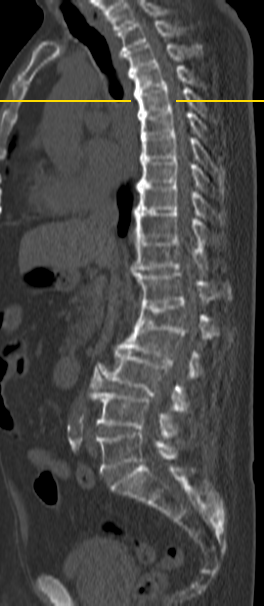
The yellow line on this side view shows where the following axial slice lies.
The line crosses the T5 vertebral body.
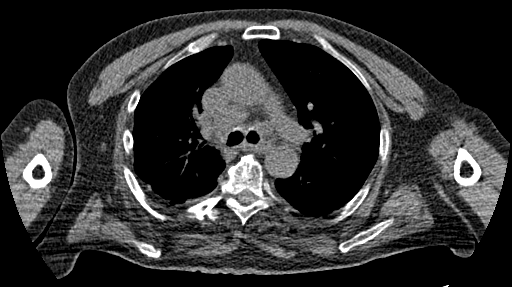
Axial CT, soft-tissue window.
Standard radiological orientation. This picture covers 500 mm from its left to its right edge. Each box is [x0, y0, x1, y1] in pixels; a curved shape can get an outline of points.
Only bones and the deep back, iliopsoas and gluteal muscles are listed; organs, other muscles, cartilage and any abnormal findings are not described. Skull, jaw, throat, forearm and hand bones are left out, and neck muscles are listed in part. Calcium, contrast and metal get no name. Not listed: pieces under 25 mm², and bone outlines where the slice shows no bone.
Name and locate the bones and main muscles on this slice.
On this slice:
- T5 vertebra: [227, 156, 272, 223]
- Part of T6: [209, 210, 217, 218]
- Left 3rd rib: [332, 51, 370, 89]
- Left 4th rib: [380, 130, 388, 159]
- Left 5th rib: outline 366,188 367,193 354,208 353,212 337,221 331,221 339,217 343,212 343,208 360,191 and [265, 184, 276, 198]
- Right 3rd rib: [164, 43, 197, 67]
- Right 4th rib: [127, 91, 139, 112]
- Right 5th rib: [123, 131, 133, 153]
- Right 6th rib: outline 124,170 130,171 136,180 146,206 165,218 158,218 138,201 127,182 and outline 223,192 207,214 197,218 189,212 189,208 219,196
- Sternum: [244, 26, 279, 39]
- Left humerus: [454, 148, 480, 185]
- Right humerus: [23, 154, 51, 188]
- Left scapula: outline 387,220 390,220 387,226 373,237 346,251 340,249 342,243
- Right scapula: [139, 244, 159, 256]
- Left deep back muscles: [248, 213, 288, 241]
- Right deep back muscles: [203, 211, 237, 241]